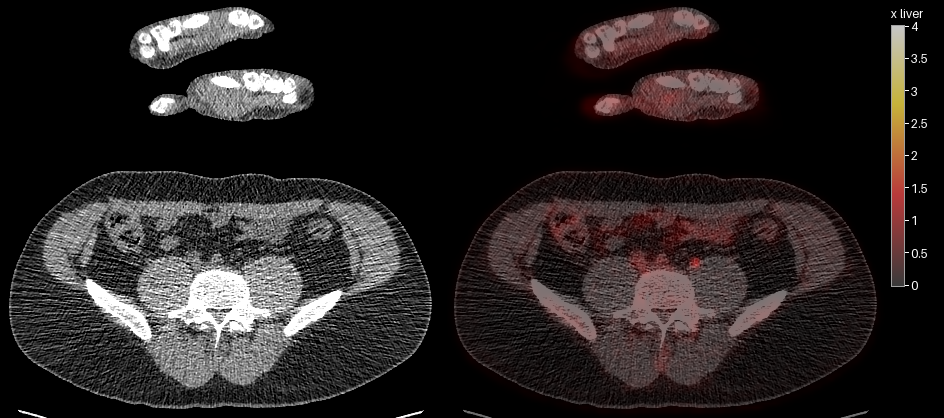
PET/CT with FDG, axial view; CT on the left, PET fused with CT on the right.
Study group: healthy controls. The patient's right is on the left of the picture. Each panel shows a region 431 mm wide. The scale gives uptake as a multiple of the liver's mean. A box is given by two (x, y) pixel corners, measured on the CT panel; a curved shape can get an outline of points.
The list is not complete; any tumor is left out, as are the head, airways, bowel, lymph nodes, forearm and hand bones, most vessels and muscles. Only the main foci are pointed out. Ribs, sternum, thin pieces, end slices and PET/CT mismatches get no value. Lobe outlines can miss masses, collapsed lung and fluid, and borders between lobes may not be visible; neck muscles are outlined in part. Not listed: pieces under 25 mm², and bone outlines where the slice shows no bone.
Level of the iliac crests.
Left common iliac artery: (213, 253)-(224, 261). Right common iliac artery at (188, 252)-(199, 263). Left common iliac vein: (209, 258)-(222, 266). The right common iliac vein is at (193, 261)-(204, 271). The left deep back muscles are at (225, 329)-(282, 382), mean uptake 0.2 times the liver's. Right deep back muscles, (153, 326)-(213, 383), mean uptake 0.2 times the liver's. Right gluteus medius at (103, 315)-(124, 329). The left psoas is at (245, 256)-(299, 306), mean uptake 0.1 times the liver's. The right psoas is at (137, 258)-(192, 308), mean uptake 0.1 times the liver's. Right iliacus: (120, 296)-(131, 301). The left ilium is at outline (337, 289) (341, 289) (342, 294) (332, 308) (286, 337) (283, 329) (300, 307), mean uptake 0.3 times the liver's. Right ilium, outline (86, 278) (141, 312) (152, 332) (150, 340) (143, 340) (121, 318) (96, 303) (86, 289), mean uptake 0.3 times the liver's. Vertebrae (parts of two levels), (168, 270)-(268, 342) and (231, 322)-(241, 329), mean uptake 0.3 times the liver's.